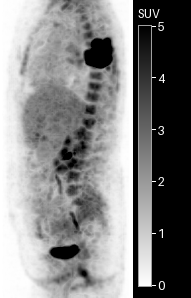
FDG PET of the trunk, maximum intensity projection, seen from the left side, from the shoulders to the upper thighs; darker means more uptake.
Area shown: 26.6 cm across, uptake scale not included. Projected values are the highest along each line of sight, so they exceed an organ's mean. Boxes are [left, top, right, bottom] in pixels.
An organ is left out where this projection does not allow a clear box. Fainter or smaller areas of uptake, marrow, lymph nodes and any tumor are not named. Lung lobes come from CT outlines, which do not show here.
From top to bottom:
Heart: [28, 50, 78, 90]; peak SUV 2.6 in this picture
Urinary bladder: [45, 243, 82, 261]; peak above SUV 5, the top of the scale
Kidney region: [48, 119, 94, 177]; peak above SUV 5, the top of the scale
Increased uptake at the level of the chest covers [76, 36, 113, 68] (peak above SUV 5, the top of the scale). There is a focus of increased uptake at the level of the lower neck (peak SUV 3.8 in this picture), at [67, 0, 75, 4]. A focus of increased uptake lies at the level of the lower neck, at [61, 2, 70, 10]; peak SUV 3.8 in this picture. A focus of increased uptake lies at the level of the chest, at [111, 53, 116, 75]; peak SUV 3.5 in this picture.
Further areas of uptake project over the abdomen or pelvis at [70, 213, 78, 228] and [79, 269, 87, 277]; highest among them: peak above SUV 5, the top of the scale.